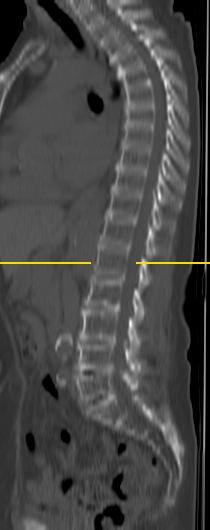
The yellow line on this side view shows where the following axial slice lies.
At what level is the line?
The line runs through the body of L1.
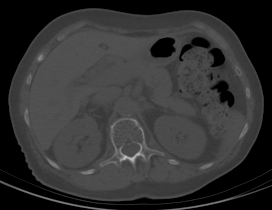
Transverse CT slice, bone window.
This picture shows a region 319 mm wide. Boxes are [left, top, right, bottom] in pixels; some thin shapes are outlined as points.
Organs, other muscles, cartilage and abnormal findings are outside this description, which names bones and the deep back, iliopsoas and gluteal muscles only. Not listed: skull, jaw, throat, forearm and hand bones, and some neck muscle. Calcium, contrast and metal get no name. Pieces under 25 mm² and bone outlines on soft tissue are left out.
The L1 vertebra is at [100, 118, 162, 166]. The left 8th rib is at [235, 66, 241, 75]. Left 9th rib at [246, 88, 249, 97]. Left 10th rib: [240, 123, 247, 138]. Left 11th rib: [200, 162, 213, 169]. Left 12th rib at [168, 159, 182, 164]. Right 8th rib: [37, 54, 42, 61]. Right 9th rib at [27, 74, 31, 83]. Right 10th rib at [25, 109, 28, 125]. Right 11th rib: [46, 158, 58, 168]. Right 12th rib at [80, 170, 93, 174]. Left deep back muscles at [140, 158, 189, 181]. Right deep back muscles at [74, 166, 131, 188].